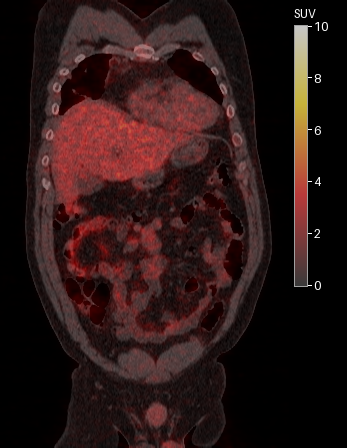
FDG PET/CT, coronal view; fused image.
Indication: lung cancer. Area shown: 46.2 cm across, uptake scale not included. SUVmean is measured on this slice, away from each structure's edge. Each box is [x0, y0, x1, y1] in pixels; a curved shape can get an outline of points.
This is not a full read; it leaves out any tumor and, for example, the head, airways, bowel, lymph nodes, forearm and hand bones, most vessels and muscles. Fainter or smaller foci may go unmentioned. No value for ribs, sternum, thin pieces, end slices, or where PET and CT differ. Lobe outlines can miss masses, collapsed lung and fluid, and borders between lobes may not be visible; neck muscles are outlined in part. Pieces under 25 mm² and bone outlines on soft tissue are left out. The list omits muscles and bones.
The plane lies in the front part of the trunk.
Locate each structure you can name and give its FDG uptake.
Outlined structures:
Gallbladder: [79, 169, 103, 194]; SUVmean 1.4
Liver: [49, 99, 190, 203]; SUVmean 2.7
Right middle lobe: [59, 79, 103, 113]; SUVmean 0.7
Left upper lobe: [168, 51, 222, 102]; SUVmean 0.4
Right upper lobe: [71, 54, 109, 80]; SUVmean 0.6
Stomach: [171, 137, 207, 166] and [131, 167, 163, 188]; SUVmean 1.0
Myocardium: [191, 97, 217, 117]; SUVmean 1.6
Right atrium: [127, 88, 147, 115]; SUVmean 1.7
Right ventricle: [145, 81, 214, 130]; SUVmean 1.7
Portal and splenic vein: [115, 148, 119, 151]